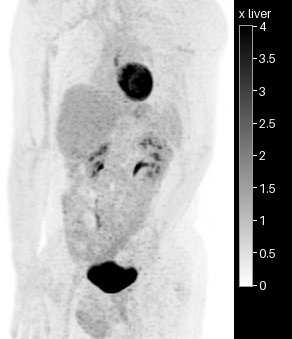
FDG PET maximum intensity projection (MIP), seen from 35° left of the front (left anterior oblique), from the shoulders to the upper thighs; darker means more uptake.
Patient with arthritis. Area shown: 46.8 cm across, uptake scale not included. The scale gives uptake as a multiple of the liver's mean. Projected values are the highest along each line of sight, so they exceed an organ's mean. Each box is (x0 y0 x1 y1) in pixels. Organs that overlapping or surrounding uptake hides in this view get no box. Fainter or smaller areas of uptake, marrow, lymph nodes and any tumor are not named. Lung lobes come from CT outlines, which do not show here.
| Structure | Location | Uptake |
|---|---|---|
| heart | (87 53 154 109) | peak above the display maximum of 4 x liver |
| liver | (52 83 137 162) | around 1.2 on the scale as projected |
| spleen | (135 98 184 148) | around 0.9 on the scale as projected |
| left kidney | (131 127 172 184) | peak above the display maximum of 4 x liver |
| right kidney | (77 134 115 183) | peak above the display maximum of 4 x liver |
| bladder | (84 259 140 294) | peak above the display maximum of 4 x liver |
There is a focus of increased uptake in the chest, near the midline (up to 2.4 x liver), at (112 49 120 61).